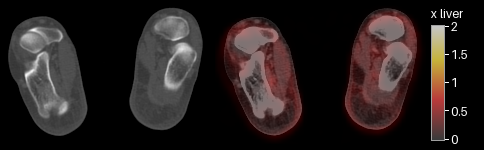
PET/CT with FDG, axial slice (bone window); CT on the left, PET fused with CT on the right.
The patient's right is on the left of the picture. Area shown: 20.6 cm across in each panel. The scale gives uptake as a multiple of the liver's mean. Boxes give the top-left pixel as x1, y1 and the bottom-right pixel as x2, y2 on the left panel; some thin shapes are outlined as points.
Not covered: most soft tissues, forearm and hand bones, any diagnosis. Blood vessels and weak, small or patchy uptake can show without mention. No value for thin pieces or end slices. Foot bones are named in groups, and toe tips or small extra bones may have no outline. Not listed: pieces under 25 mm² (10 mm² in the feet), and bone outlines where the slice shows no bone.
The slice passes through the ankles or feet.
| Structure | Location | Uptake |
|---|---|---|
| left tarsal bones | x1=153 y1=16 x2=195 y2=94 | about 0.1 x liver |
| right tarsal bones | x1=20 y1=26 x2=68 y2=117 | about 0.1 x liver |